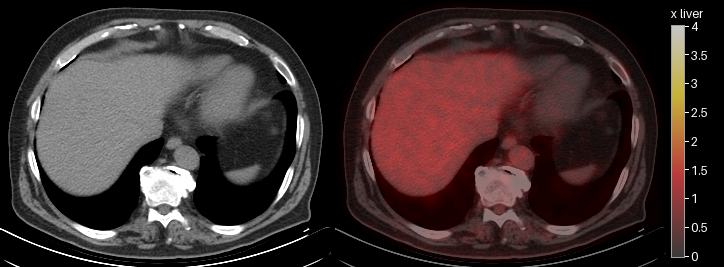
FDG PET/CT, axial slice; left: CT; right: fused PET/CT.
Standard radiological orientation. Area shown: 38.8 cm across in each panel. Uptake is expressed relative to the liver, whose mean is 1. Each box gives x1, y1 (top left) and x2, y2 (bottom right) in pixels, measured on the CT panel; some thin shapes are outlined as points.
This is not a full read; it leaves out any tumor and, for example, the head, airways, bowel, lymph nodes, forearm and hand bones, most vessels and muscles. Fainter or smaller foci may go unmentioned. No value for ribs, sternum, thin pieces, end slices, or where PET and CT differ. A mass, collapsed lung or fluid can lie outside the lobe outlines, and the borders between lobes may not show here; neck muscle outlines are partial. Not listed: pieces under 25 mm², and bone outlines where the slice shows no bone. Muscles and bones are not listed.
Lower chest and upper abdomen.
| Structure | Location | Uptake |
|---|---|---|
| liver | x1=37 y1=54 x2=191 y2=194 | here 1.0 times the whole liver's mean |
| lower lobe of the left lung | outline 281,92 293,95 296,122 293,157 275,196 265,210 237,224 220,224 208,219 194,202 201,158 205,155 198,147 198,140 204,136 214,139 212,153 220,174 229,184 236,188 250,188 260,184 274,172 284,155 289,111 284,100 276,96 | about 0.2 x liver |
| lower lobe of the right lung | outline 160,139 161,146 155,158 138,170 136,204 127,219 112,228 91,228 71,219 52,202 44,188 40,170 55,188 69,197 98,197 117,183 140,150 | about 0.3 x liver |
| upper lobe of the left lung | x1=280 y1=76 x2=284 y2=82 | - |
| spleen | x1=226 y1=165 x2=260 y2=184 | - |
| heart muscle | x1=202 y1=67 x2=253 y2=123 | - |
| right ventricle | x1=194 y1=57 x2=228 y2=80 | - |
| aorta | x1=174 y1=145 x2=198 y2=169 | about 0.8 x liver |
| IVC | x1=137 y1=118 x2=162 y2=144 | about 0.7 x liver |